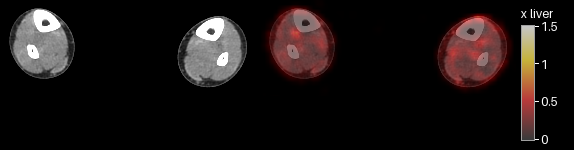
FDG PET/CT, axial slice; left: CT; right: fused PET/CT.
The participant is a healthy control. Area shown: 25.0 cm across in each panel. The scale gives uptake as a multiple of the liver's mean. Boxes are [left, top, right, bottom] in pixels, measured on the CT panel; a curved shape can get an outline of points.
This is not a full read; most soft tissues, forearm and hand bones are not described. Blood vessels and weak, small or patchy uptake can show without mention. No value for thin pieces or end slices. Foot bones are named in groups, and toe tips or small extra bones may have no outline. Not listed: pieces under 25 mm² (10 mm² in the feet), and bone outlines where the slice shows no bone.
Lower legs.
Structures:
Left fibula: [217, 52, 227, 65]
Right fibula: [27, 44, 38, 58]
Left tibia: [196, 18, 223, 40]; about 0.1 x liver
Right tibia: [33, 9, 59, 32]; about 0.1 x liver